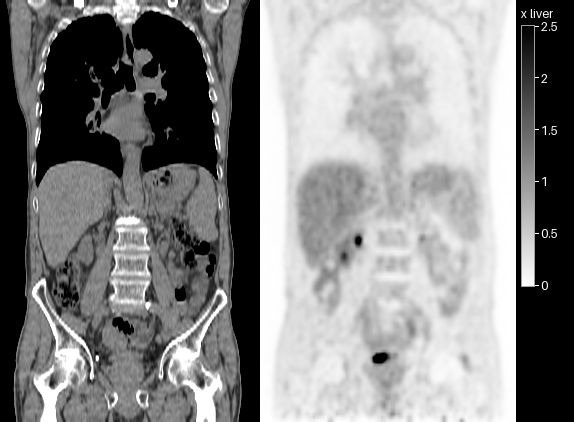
[18F]FDG PET/CT, coronal slice; CT on the left, PET in inverted gray scale on the right.
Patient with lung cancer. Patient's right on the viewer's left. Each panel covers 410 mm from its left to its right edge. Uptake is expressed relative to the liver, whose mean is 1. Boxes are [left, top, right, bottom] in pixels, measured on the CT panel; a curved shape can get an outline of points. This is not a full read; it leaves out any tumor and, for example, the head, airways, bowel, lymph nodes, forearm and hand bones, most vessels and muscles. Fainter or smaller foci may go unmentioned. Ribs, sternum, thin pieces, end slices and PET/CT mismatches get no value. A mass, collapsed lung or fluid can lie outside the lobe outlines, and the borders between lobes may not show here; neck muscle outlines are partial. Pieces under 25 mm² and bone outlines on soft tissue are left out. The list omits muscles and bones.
The plane lies in the middle of the trunk.
Anatomy and uptake:
- Left adrenal: [151, 200, 157, 218]
- Right adrenal: [105, 194, 111, 215]
- Bladder: [110, 353, 141, 368]; peak above the display maximum of 2.5 x liver
- Right kidney: [78, 234, 93, 265]
- Liver: [38, 163, 107, 268]; here 1.1 times the whole liver's mean
- Lower lobe of the left lung: [143, 100, 216, 177]; about 0.2 x liver
- Lower lobe of the right lung: [36, 97, 121, 183]; about 0.2 x liver
- Upper lobe of the left lung: [132, 13, 210, 121]; about 0.2 x liver
- Upper lobe of the right lung: [41, 16, 121, 102]; about 0.2 x liver
- Pancreas: [158, 200, 171, 218]
- Spleen: [186, 166, 217, 240]; about 0.7 x liver
- Stomach with its contents: [146, 163, 194, 202]; about 0.9 x liver
- Left atrium: [106, 106, 141, 140]; about 0.8 x liver
- Aorta: [122, 147, 143, 208] and [135, 50, 151, 65]; about 0.8 x liver
- Left iliac artery: outline 146,303 156,303 165,327 163,327 161,319 158,315 153,315 152,312 148,312
- Left iliac vein: [161, 328, 169, 340] and [136, 306, 147, 315]
- Right iliac vein: [92, 303, 106, 327]
- IVC: [105, 172, 112, 190]
- Pulmonary artery: [140, 81, 166, 99]; about 0.7 x liver
Increased uptake in or close to the bladder lies at [113, 353, 127, 362]; peak above the display maximum of 2.5 x liver. On PET there is increased uptake at [83, 253, 84, 258] and [95, 238, 101, 243], in or next to the right kidney (highest among them: peak above the display maximum of 2.5 x liver).